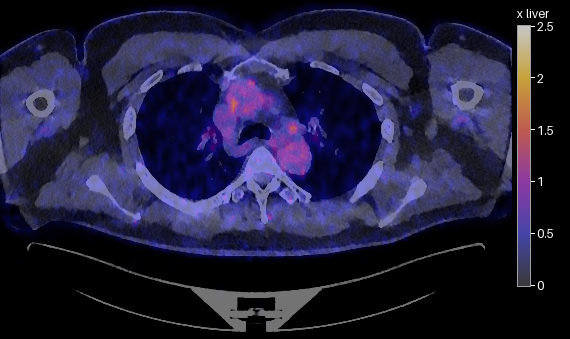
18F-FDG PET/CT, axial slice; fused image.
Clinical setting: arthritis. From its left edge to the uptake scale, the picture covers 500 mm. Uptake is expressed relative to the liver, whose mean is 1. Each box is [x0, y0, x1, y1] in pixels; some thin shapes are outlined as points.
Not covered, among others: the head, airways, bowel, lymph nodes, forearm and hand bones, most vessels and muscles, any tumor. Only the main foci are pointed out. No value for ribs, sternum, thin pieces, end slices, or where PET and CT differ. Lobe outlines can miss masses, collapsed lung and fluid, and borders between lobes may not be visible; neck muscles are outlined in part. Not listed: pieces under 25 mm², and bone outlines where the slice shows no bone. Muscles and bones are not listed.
Chest.
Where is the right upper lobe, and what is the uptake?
At [135, 71, 243, 201]; mean uptake 0.2 times the liver's.
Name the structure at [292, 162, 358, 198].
Left lower lobe, mean uptake 0.2 times the liver's.
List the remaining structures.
Aorta: [227, 80, 263, 118] and [278, 140, 311, 175]; mean uptake 0.9 times the liver's
Pulmonary artery: [283, 121, 297, 133]
Left upper lobe: [284, 68, 381, 181]; mean uptake 0.2 times the liver's